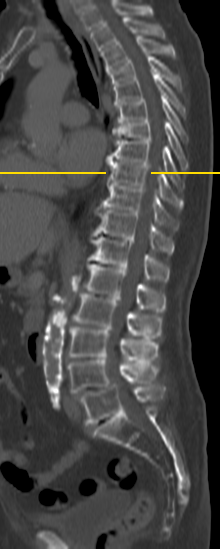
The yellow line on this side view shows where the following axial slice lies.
The line crosses the T9 vertebral body.
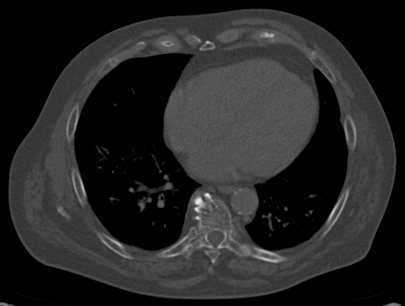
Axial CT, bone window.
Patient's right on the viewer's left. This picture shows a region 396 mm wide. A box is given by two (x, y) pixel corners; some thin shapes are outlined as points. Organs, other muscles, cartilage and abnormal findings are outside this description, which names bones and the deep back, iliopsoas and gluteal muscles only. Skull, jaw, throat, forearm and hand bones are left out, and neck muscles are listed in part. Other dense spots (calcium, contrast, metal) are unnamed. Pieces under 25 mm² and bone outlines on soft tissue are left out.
[{"structure": "part of T8", "location": "(205, 250)-(220, 262)"}, {"structure": "T9", "location": "(187, 193)-(244, 255)"}, {"structure": "left rib 6", "location": "(315, 61)-(335, 83)"}, {"structure": "left rib 7", "location": "(344, 116)-(355, 149)"}, {"structure": "left rib 8", "location": "outline (347, 189) (348, 195) (340, 214) (331, 228) (321, 237) (325, 229) (325, 222) (341, 198) (342, 193) (346, 192)"}, {"structure": "left rib 9", "location": "outline (241, 243) (284, 258) (278, 262) (270, 262) (249, 255)"}, {"structure": "right rib 6", "location": "(67, 106)-(78, 141)"}, {"structure": "right rib 7", "location": "(71, 170)-(86, 206)"}, {"structure": "right rib 8", "location": "(99, 233)-(134, 258)"}, {"structure": "right rib 9", "location": "outline (192, 228) (195, 229) (196, 236) (182, 253) (163, 257) (159, 255) (183, 239)"}, {"structure": "sternum", "location": "(197, 40)-(214, 50)"}, {"structure": "right scapula", "location": "(58, 207)-(66, 215)"}, {"structure": "left paraspinal muscles", "location": "(219, 255)-(266, 275)"}, {"structure": "right paraspinal muscles", "location": "(150, 255)-(206, 274)"}]